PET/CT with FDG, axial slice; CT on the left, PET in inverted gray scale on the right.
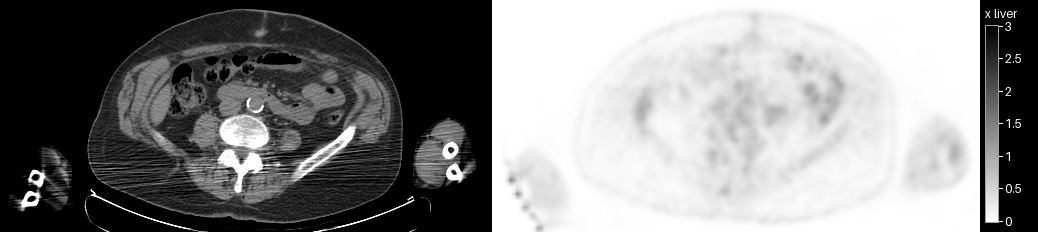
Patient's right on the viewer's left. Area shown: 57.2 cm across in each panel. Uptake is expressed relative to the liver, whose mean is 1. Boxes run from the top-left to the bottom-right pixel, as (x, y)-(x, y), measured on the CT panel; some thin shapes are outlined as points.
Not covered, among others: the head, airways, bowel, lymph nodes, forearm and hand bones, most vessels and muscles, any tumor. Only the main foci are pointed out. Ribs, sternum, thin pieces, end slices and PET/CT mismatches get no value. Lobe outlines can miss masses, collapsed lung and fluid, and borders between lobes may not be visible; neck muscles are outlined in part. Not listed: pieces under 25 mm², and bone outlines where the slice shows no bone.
Lower abdomen, at the iliac crests.
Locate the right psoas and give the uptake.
At (191, 114)-(217, 146); mean uptake 0.2 times the liver's.
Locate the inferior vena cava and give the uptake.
At (220, 98)-(241, 114); mean uptake 0.7 times the liver's.
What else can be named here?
Liver: (150, 84)-(170, 123)
Left ilium: outline (350, 127) (353, 127) (354, 132) (343, 147) (304, 175) (297, 176) (297, 169) (302, 162) (332, 143); mean uptake 0.5 times the liver's
Left deep back muscles: (245, 169)-(288, 201); mean uptake 0.3 times the liver's
Left psoas: (278, 129)-(299, 150); mean uptake 0.3 times the liver's
Right deep back muscles: (185, 160)-(232, 197); mean uptake 0.3 times the liver's
Vertebrae (parts of two levels): (220, 115)-(267, 147) and (218, 151)-(232, 163) and (250, 153)-(262, 169) and outline (232, 154) (239, 165) (242, 165) (250, 156) (252, 157) (257, 168) (255, 172) (253, 169) (248, 169) (242, 176) (238, 192) (235, 190) (238, 173) (232, 166) (224, 163)
Aorta: (247, 97)-(263, 111)